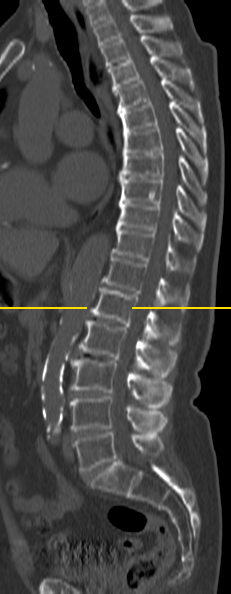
The yellow line on this side view shows where the following axial slice lies.
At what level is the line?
The line runs through the body of L1.
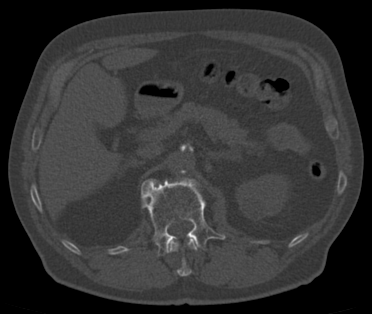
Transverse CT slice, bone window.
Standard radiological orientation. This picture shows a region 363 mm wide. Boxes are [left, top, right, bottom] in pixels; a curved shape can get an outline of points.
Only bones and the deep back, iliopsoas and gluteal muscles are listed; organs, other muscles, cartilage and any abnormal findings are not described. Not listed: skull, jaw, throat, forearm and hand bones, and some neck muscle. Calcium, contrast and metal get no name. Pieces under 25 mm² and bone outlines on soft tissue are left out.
Labeled structures:
- Part of T12: [177, 259, 190, 275] and [169, 241, 178, 251] and [188, 239, 196, 249]
- L1: [146, 178, 224, 255]
- Left rib 10: [337, 170, 345, 192]
- Left rib 11: [289, 233, 308, 246]
- Left rib 12: [254, 239, 268, 243]
- Right rib 9: [32, 135, 36, 149]
- Right rib 10: [31, 184, 41, 211]
- Right rib 11: [62, 239, 79, 254]
- Right rib 12: [108, 246, 127, 254]
- Left paraspinal muscles: [195, 239, 275, 283]
- Right paraspinal muscles: [92, 252, 174, 286]
- Left psoas muscle: [215, 199, 224, 221]
- Right psoas muscle: [142, 219, 148, 231]